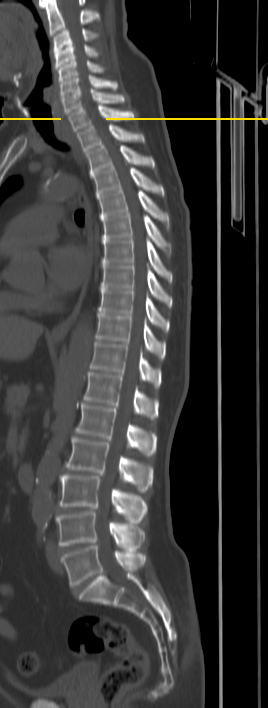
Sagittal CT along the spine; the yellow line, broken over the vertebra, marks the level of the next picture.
The line runs through the body of T1.
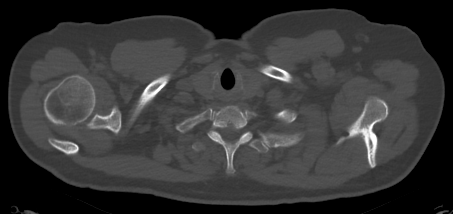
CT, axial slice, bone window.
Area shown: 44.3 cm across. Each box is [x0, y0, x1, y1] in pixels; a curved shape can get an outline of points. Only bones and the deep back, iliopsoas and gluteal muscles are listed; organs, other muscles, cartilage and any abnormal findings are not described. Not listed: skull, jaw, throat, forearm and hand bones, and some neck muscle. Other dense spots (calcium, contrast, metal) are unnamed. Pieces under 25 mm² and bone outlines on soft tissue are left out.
Structures:
- T1 vertebra: outline 228,106 237,107 246,124 214,130 228,143 240,137 249,138 232,155 232,173 226,171 227,157 223,146 207,134 214,113
- Part of T2: [250, 139, 267, 152] and [242, 132, 251, 138] and [194, 144, 200, 149]
- Left 1st rib: [274, 110, 295, 123]
- Left 2nd rib: [260, 133, 299, 146]
- Right 1st rib: outline 209,110 211,111 209,118 196,123 184,132 177,129 176,126 184,120
- Left clavicle: [261, 65, 292, 82]
- Right clavicle: outline 166,74 169,75 166,83 126,130 120,133 147,86
- Right humerus: [44, 75, 95, 125]
- Left scapula: [345, 96, 388, 166]
- Right scapula: [85, 105, 121, 135] and [49, 138, 78, 154]
- Left deep back muscles: [236, 147, 267, 174]
- Right deep back muscles: [191, 144, 223, 170]